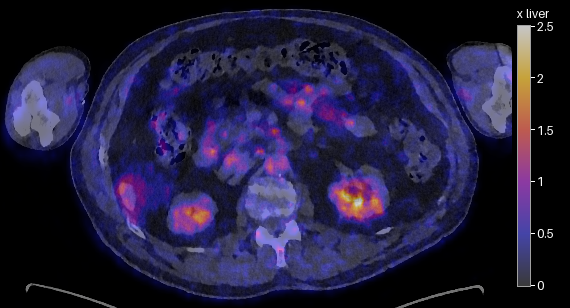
FDG PET/CT, axial slice; PET fused with CT.
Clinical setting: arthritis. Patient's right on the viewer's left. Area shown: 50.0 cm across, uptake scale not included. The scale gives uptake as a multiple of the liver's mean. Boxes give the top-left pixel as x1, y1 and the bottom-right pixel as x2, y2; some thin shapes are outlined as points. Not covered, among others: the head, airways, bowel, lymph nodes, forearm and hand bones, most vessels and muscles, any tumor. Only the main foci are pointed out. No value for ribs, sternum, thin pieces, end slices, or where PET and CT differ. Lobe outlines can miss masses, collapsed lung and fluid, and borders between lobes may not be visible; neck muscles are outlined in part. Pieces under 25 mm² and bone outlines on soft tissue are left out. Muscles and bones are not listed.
The slice passes through the abdomen.
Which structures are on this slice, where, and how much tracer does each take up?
[{"structure": "left kidney", "location": "x1=328 y1=163 x2=389 y2=217"}, {"structure": "right kidney", "location": "x1=166 y1=191 x2=217 y2=234"}, {"structure": "liver", "location": "x1=121 y1=186 x2=132 y2=206"}, {"structure": "pancreas", "location": "x1=215 y1=117 x2=258 y2=147", "uptake": "mean uptake 0.4 times the liver's"}, {"structure": "aorta", "location": "x1=264 y1=152 x2=289 y2=174", "uptake": "mean uptake 1.0 times the liver's"}, {"structure": "inferior vena cava", "location": "x1=224 y1=151 x2=249 y2=171", "uptake": "mean uptake 0.9 times the liver's"}]
On PET there is increased uptake at x1=342 y1=192 x2=362 y2=207, in or next to the left kidney (peak above 2.5 times the liver's mean, the top of the scale).